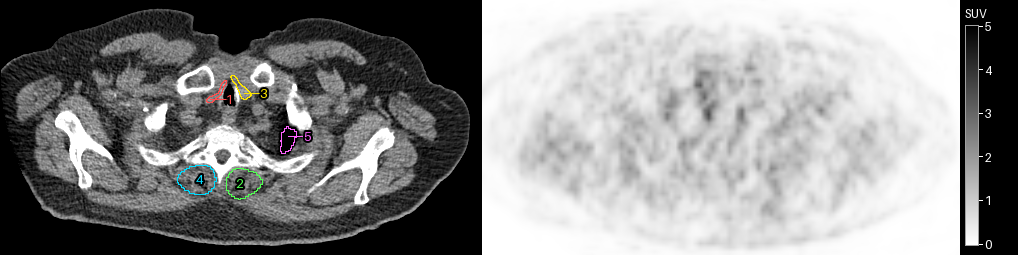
FDG PET/CT, axial view; left: CT; right: PET, darker meaning more uptake.
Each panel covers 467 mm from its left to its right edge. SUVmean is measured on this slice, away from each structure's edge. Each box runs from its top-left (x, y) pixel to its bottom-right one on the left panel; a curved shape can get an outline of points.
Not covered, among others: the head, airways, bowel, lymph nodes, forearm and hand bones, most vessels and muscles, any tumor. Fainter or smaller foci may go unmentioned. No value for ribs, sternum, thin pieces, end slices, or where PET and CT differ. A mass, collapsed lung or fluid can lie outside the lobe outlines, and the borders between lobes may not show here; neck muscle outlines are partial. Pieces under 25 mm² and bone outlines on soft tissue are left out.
Lower neck and top of the chest.
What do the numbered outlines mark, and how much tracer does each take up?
1: right lobe of the thyroid
2: left paraspinal muscles, mean SUV 1.1
3: left lobe of the thyroid
4: right paraspinal muscles, mean SUV 1.1
5: upper lobe of the left lung
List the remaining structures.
Left clavicle: (250, 63) to (276, 86); mean SUV 1.2
Right clavicle: (174, 66) to (213, 93); mean SUV 0.8
Left scapula: outline (382, 127) (387, 128) (394, 139) (392, 145) (377, 157) (376, 171) (367, 185) (364, 203) (355, 202) (362, 181) (362, 172) (358, 168) (339, 171) (316, 185) (352, 158); mean SUV 1.1
Right scapula: outline (64, 110) (75, 114) (108, 155) (90, 149) (82, 153) (82, 167) (91, 178) (87, 187) (79, 185) (78, 172) (70, 159) (69, 136) (55, 125) (55, 119); mean SUV 1.2
Vertebrae (parts of two levels): (208, 125) to (242, 144) and outline (209, 142) (237, 145) (240, 153) (253, 159) (257, 167) (232, 165) (220, 178) (208, 162) (194, 164) (186, 161) (207, 148); mean SUV 1.1
Right ribs: (146, 105) to (165, 130) and outline (202, 138) (202, 146) (185, 156) (184, 153) (180, 156) (177, 154) (179, 159) (170, 164) (154, 164) (147, 161) (141, 153) (143, 148) (160, 154) (173, 154)
Left ribs: (291, 85) to (296, 96) and (288, 105) to (310, 130) and outline (243, 142) (252, 144) (277, 162) (311, 154) (311, 158) (297, 170) (278, 171) (262, 161) (260, 163) (244, 150)